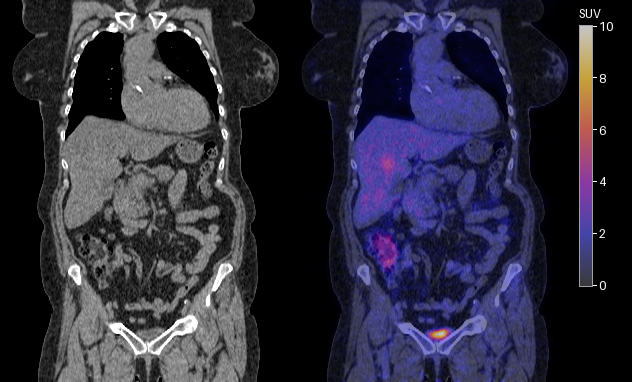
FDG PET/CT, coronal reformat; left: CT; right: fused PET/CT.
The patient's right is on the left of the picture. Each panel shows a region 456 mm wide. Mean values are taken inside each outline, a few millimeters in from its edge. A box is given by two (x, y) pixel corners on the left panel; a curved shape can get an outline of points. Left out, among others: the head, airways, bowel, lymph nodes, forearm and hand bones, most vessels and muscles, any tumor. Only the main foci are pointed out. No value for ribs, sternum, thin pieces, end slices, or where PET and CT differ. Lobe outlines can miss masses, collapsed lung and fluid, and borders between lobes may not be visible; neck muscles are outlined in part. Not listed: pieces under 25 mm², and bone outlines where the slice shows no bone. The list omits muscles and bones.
The plane lies in the front part of the trunk.
[{"structure": "urinary bladder", "location": "(137, 328)-(163, 338)", "uptake": "peak above SUV 10, the top of the scale"}, {"structure": "gallbladder", "location": "(101, 180)-(113, 199)", "uptake": "SUVmean 1.3, below the liver"}, {"structure": "liver", "location": "(63, 116)-(179, 227)", "uptake": "SUVmean 2.3 outside the focus"}, {"structure": "right lower lobe", "location": "outline (79, 110) (89, 110) (92, 113) (85, 113) (80, 118) (80, 121) (65, 136) (65, 131) (69, 123) (68, 114) (78, 112) and (97, 114)-(101, 115)"}, {"structure": "right middle lobe", "location": "(69, 82)-(123, 119)", "uptake": "SUVmean 0.6, well below the liver"}, {"structure": "left upper lobe", "location": "(157, 32)-(217, 117)", "uptake": "SUVmean 0.6, well below the liver"}, {"structure": "right upper lobe", "location": "(74, 32)-(122, 83)", "uptake": "SUVmean 0.6, well below the liver"}, {"structure": "pancreas", "location": "(121, 176)-(147, 216) and (143, 165)-(174, 181)", "uptake": "SUVmean 1.7, below the liver"}, {"structure": "stomach", "location": "(175, 139)-(202, 162)", "uptake": "SUVmean 1.0, below the liver"}, {"structure": "myocardium", "location": "outline (175, 84) (188, 86) (202, 97) (209, 114) (209, 121) (202, 128) (197, 130) (173, 130) (161, 123) (154, 107) (162, 110) (172, 122) (178, 125) (189, 127) (190, 125) (203, 123) (203, 110) (198, 99) (193, 94) (186, 91) (177, 91) (176, 93) (167, 93) (165, 91)", "uptake": "SUVmean 1.3, below the liver"}, {"structure": "right atrium", "location": "(120, 86)-(153, 126)", "uptake": "SUVmean 1.7, below the liver"}, {"structure": "left ventricle", "location": "(154, 90)-(203, 126)", "uptake": "SUVmean 1.6, below the liver"}, {"structure": "right ventricle", "location": "(147, 110)-(167, 128)", "uptake": "SUVmean 1.5, below the liver"}, {"structure": "aorta", "location": "(124, 37)-(158, 98)", "uptake": "SUVmean 1.7, below the liver"}, {"structure": "left external iliac artery", "location": "(184, 300)-(189, 306)"}, {"structure": "right external iliac or femoral artery", "location": "(106, 301)-(110, 310)"}, {"structure": "left external iliac or femoral vein", "location": "(181, 305)-(186, 314)"}, {"structure": "right external iliac or femoral vein", "location": "(109, 309)-(113, 317)"}, {"structure": "portal and splenic vein", "location": "(135, 174)-(155, 183) and (119, 152)-(125, 156)"}, {"structure": "pulmonary artery", "location": "(146, 62)-(164, 78)", "uptake": "SUVmean 1.5, below the liver"}]
Focal uptake in the liver, at (93, 159)-(102, 169): peak SUV 4.8 in this picture.
There is increased uptake outside the named organs at (95, 258)-(103, 265), (96, 236)-(100, 241) and (101, 242)-(102, 248) (highest among them: peak SUV 4.7 in this picture).